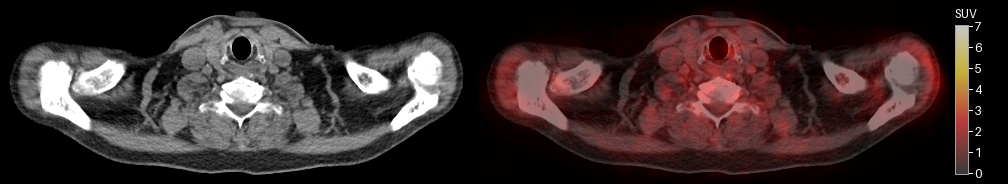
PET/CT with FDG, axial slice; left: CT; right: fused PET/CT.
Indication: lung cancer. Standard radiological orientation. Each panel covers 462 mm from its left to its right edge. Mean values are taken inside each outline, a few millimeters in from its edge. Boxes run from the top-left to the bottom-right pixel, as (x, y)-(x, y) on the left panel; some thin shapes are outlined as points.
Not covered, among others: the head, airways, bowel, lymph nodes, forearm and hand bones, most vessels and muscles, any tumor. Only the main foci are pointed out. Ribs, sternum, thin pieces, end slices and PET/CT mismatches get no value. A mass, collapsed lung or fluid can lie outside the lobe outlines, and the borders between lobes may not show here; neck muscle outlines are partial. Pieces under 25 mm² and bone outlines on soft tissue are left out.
Lower neck.
Left thyroid lobe at (266, 50)-(271, 59). Right thyroid lobe: (207, 49)-(220, 69). The left deep back muscles (part) are at (246, 115)-(282, 145), SUVmean 1.0. Right deep back muscles (part) (195, 115)-(233, 143): SUVmean 1.2. The left clavicle is at (346, 60)-(391, 93), SUVmean 0.9. The right clavicle is at (73, 62)-(124, 92), SUVmean 1.0. Left humerus (408, 51)-(441, 86): SUVmean 0.5. Right humerus, (39, 60)-(65, 90), SUVmean 0.6. Left scapula, outline (407, 69) (422, 85) (435, 87) (437, 99) (434, 105) (393, 130) (390, 128) (392, 122) (414, 95) (414, 90) (405, 81), SUVmean 0.8. Right scapula, outline (64, 65) (72, 72) (71, 98) (90, 121) (88, 129) (45, 109) (41, 102) (42, 90) (53, 90) (60, 85), SUVmean 1.0. The cervical vertebrae (parts of two levels) are at (221, 78)-(264, 95) and (220, 92)-(231, 102) and (251, 93)-(260, 102) and outline (209, 101) (224, 103) (238, 118) (250, 113) (258, 104) (277, 104) (282, 111) (254, 111) (245, 117) (240, 125) (234, 117) (224, 111) (201, 111) (201, 104).